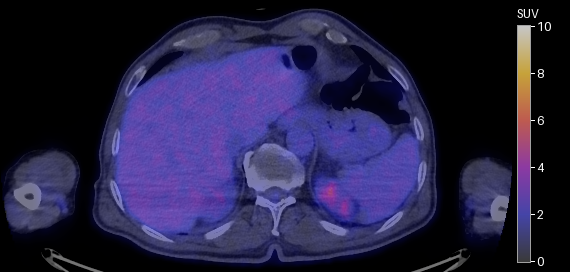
FDG PET/CT, axial view; fused image.
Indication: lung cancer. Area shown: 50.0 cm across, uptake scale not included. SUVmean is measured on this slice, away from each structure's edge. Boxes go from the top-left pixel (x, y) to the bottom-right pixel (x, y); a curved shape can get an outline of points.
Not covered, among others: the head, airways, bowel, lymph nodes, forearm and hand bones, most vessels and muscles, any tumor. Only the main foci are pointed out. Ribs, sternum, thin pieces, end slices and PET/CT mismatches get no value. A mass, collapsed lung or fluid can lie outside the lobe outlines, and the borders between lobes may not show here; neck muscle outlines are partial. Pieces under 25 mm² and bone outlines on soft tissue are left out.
Level of the lung bases and upper abdomen.
Left kidney, (315, 178) to (351, 214), SUVmean 3.5, above the liver. Right kidney: (203, 187) to (236, 220). Liver, (117, 47) to (302, 232), SUVmean 2.5. The right middle lobe is at (143, 53) to (180, 80). Left upper lobe at outline (354, 47) (362, 48) (368, 53) (387, 71) (390, 78) (378, 75) (374, 67) (355, 52). The spleen is at (337, 133) to (417, 221), SUVmean 2.3, similar to the liver. Stomach, (306, 107) to (390, 161), SUVmean 1.9, below the liver. The aorta is at (286, 127) to (313, 155), SUVmean 2.0, below the liver. The inferior vena cava is at (234, 139) to (245, 149). The left deep back muscles are at (282, 210) to (335, 247), SUVmean 0.8. Right deep back muscles, (220, 211) to (270, 247), SUVmean 0.8. Left humerus, (491, 196) to (508, 220), SUVmean 0.5. Right humerus (14, 183) to (40, 209): SUVmean 0.5. Vertebrae (parts of two levels) at (262, 144) to (288, 153) and outline (246, 164) (249, 170) (265, 180) (285, 183) (299, 180) (300, 184) (288, 189) (273, 185) (257, 190) (248, 185) and outline (257, 197) (273, 204) (289, 197) (294, 199) (293, 203) (281, 210) (276, 225) (276, 234) (272, 232) (274, 218) (271, 210) (257, 204). The right ribs are at (125, 76) to (138, 95) and (112, 130) to (119, 154) and (111, 181) to (122, 209) and (206, 223) to (229, 238) and (143, 227) to (171, 241). Left ribs at (389, 67) to (408, 90) and (414, 118) to (423, 140) and (418, 163) to (425, 189) and (377, 212) to (401, 232) and (320, 221) to (346, 234).
On PET there is increased uptake at (325, 186) to (333, 197), in or next to the left kidney (peak SUV 4.8 in this picture).